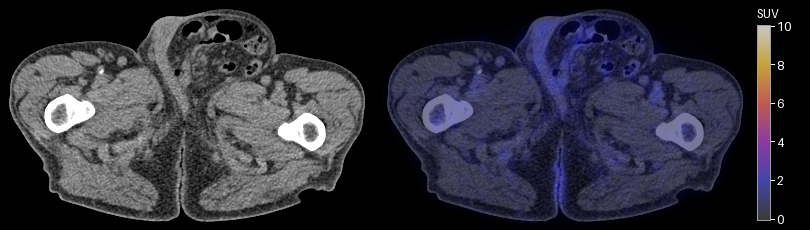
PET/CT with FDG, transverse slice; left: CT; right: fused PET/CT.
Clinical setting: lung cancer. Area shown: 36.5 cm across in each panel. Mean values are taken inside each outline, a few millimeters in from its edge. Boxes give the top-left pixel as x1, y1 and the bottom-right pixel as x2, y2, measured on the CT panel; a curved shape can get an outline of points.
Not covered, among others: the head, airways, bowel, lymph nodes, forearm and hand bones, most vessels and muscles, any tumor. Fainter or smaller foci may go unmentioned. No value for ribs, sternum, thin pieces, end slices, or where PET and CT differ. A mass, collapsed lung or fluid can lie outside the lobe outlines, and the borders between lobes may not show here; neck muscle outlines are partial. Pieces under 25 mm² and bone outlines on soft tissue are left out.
Upper thighs.
[{"structure": "left gluteus maximus", "location": "x1=205 y1=161 x2=316 y2=209", "uptake": "SUVmean 0.5"}, {"structure": "right gluteus maximus", "location": "x1=54 y1=147 x2=153 y2=206", "uptake": "SUVmean 0.6"}, {"structure": "left femur", "location": "x1=279 y1=113 x2=325 y2=150", "uptake": "SUVmean 0.9"}, {"structure": "right femur", "location": "x1=45 y1=94 x2=94 y2=132", "uptake": "SUVmean 1.1"}]